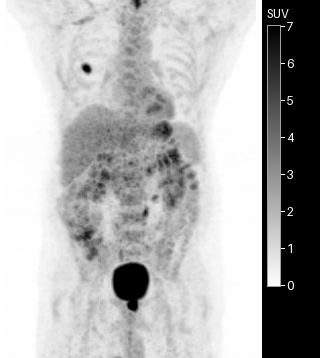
FDG PET maximum intensity projection (MIP), anterior view, from the shoulders to the upper thighs; darker means more uptake.
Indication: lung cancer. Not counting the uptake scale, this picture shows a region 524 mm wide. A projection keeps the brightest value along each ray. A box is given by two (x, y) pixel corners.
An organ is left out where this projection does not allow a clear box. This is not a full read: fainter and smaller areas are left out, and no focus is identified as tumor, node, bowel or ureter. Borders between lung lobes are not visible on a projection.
Heart (110, 77)-(179, 125): SUV up to 4.8 here. Liver (60, 103)-(153, 198): around SUV 3.0 as projected. Right kidney (82, 151)-(115, 198): SUV up to 5.8 here. Left kidney, (151, 153)-(190, 218), SUV up to 6.3 here. Bladder, (110, 261)-(150, 304), peak above the display maximum of SUV 7.
There is a focus of increased uptake in the right lung field, in or next to the upper lobe of the right lung (peak above the display maximum of SUV 7), at (80, 63)-(92, 74). There is a focus of increased uptake in the lower neck, near the midline (SUV up to 6.7 here), at (130, 0)-(142, 9). Focal uptake over the portal or splenic vein, at (106, 156)-(113, 163): SUV up to 5.3 here.
Further increased uptake at (74, 227)-(94, 247), (126, 299)-(138, 312), (168, 147)-(180, 163), (87, 246)-(97, 260), (141, 208)-(148, 218) and (96, 182)-(105, 189) (highest among them: peak above the display maximum of SUV 7) lies outside the named organs, though on this projection it may overlap them.